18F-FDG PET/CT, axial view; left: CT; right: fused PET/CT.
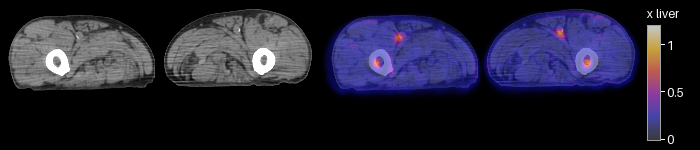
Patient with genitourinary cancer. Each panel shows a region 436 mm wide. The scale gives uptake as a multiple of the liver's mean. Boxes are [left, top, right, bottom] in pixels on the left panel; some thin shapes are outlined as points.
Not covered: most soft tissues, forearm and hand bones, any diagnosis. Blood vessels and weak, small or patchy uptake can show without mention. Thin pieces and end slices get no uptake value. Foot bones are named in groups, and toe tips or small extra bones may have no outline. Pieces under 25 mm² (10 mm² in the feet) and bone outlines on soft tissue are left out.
Thigh level.
Left femur, [252, 47, 275, 74], mean uptake 0.3 times the liver's. Right femur [45, 49, 69, 75]: mean uptake 0.3 times the liver's.